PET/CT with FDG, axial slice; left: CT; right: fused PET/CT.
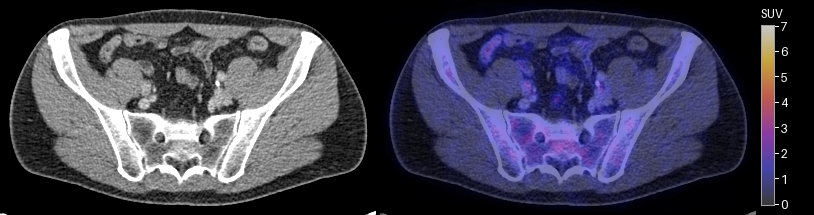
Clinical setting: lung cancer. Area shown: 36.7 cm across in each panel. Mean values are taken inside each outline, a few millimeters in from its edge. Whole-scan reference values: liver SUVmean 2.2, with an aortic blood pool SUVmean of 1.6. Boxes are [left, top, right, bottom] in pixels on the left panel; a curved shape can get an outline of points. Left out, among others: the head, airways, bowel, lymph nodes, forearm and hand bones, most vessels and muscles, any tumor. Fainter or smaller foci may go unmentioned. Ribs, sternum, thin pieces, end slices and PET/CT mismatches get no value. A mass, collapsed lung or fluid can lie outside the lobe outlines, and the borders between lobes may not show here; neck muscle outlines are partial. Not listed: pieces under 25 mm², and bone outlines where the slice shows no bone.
The slice passes through the pelvis.
Left iliac artery at [216, 72, 225, 80]. The right iliac artery is at [141, 80, 149, 87]. Left iliac vein at [216, 89, 231, 105]. The right iliac vein is at [141, 88, 149, 96]. Left deep back muscles, [189, 175, 215, 190], SUVmean 0.6. The right deep back muscles are at [144, 172, 175, 190], SUVmean 0.7. Left gluteus maximus [236, 140, 319, 187]: SUVmean 0.6. Right gluteus maximus [53, 137, 123, 185]: SUVmean 0.7. The left gluteus medius is at outline 324,58 332,64 336,95 334,113 328,122 306,133 287,137 255,156 253,149 267,124 287,101 309,87, SUVmean 0.7. The right gluteus medius is at [32, 69, 109, 153], SUVmean 0.7. Left gluteus minimus at outline 315,55 319,57 319,70 316,76 305,90 286,102 287,98 306,79. Right gluteus minimus at [56, 77, 72, 93] and [47, 55, 51, 67]. Left iliopsoas, [224, 41, 299, 107], SUVmean 0.8. Right iliopsoas [73, 51, 140, 107]: SUVmean 0.8. Left ilium, outline 303,32 311,32 320,40 312,52 305,77 266,118 246,157 242,173 228,182 220,180 218,172 238,133 241,112 260,108 280,90 300,53, SUVmean 1.4. The right ilium is at outline 63,28 68,29 69,53 78,79 93,97 109,108 122,111 126,134 140,157 143,171 140,179 129,179 118,171 118,158 95,109 59,74 49,35, SUVmean 1.4. Sacrum, [124, 112, 239, 184], SUVmean 1.7.